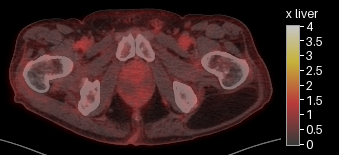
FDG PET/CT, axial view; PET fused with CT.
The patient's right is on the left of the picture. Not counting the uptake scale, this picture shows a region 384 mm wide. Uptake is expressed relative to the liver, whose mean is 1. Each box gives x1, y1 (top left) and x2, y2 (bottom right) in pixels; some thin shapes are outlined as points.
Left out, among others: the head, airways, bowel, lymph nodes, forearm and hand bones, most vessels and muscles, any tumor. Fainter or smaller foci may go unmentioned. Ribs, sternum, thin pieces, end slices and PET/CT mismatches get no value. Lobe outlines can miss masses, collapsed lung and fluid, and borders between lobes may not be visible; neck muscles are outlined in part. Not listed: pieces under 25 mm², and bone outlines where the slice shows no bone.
The slice passes through the pelvis.
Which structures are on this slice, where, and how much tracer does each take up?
The left gluteus maximus is at x1=150 y1=116 x2=189 y2=136, mean uptake 0.3 times the liver's. The right gluteus maximus is at outline 27,92 49,97 83,116 107,121 116,129 123,129 123,134 120,136 101,134 71,123 35,105 27,96, mean uptake 0.4 times the liver's. The left iliopsoas is at x1=197 y1=37 x2=214 y2=49, mean uptake 0.3 times the liver's. Right iliopsoas x1=56 y1=39 x2=76 y2=53: mean uptake 0.4 times the liver's. The left ischium is at x1=173 y1=81 x2=197 y2=112, mean uptake 0.4 times the liver's. Left pubic bone x1=135 y1=34 x2=154 y2=61: mean uptake 0.5 times the liver's. Right ischium, x1=78 y1=80 x2=99 y2=114, mean uptake 0.5 times the liver's. The right pubic bone is at x1=116 y1=34 x2=134 y2=60, mean uptake 0.6 times the liver's. Left femur, x1=201 y1=51 x2=248 y2=89, mean uptake 0.4 times the liver's. Right femur, x1=23 y1=55 x2=73 y2=92, mean uptake 0.4 times the liver's.